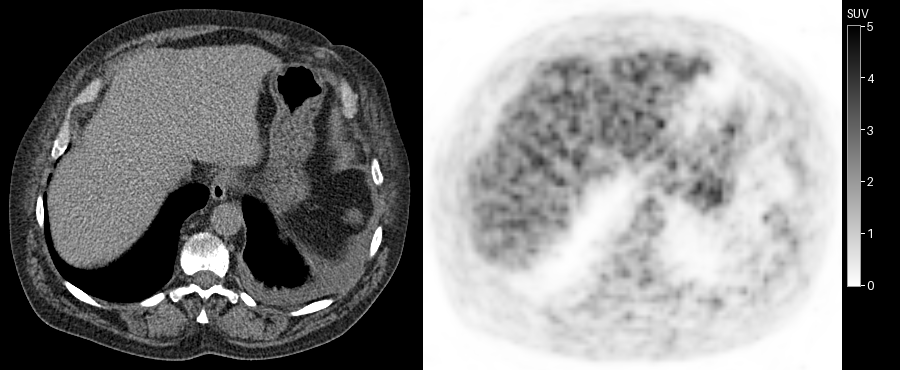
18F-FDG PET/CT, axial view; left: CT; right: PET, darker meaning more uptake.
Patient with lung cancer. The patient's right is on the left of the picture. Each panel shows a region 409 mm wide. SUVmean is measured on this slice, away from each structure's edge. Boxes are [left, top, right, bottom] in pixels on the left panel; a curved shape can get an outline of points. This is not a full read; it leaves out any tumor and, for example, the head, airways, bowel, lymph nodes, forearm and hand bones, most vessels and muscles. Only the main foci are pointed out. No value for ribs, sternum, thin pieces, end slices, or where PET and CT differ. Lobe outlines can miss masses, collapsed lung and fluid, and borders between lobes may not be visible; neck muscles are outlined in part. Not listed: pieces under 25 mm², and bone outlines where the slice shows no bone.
Lower chest and upper abdomen.
| Structure | Location | Uptake |
|---|---|---|
| liver | [48, 45, 282, 265] | SUVmean 2.2 |
| left lower lobe | [243, 199, 304, 285] | SUVmean 0.2, well below the liver |
| right lower lobe | outline 190,185 204,186 207,198 202,207 193,210 179,225 172,273 149,296 133,301 100,298 68,281 57,269 46,241 43,197 48,235 56,255 66,265 93,271 107,268 132,250 150,230 168,197 | SUVmean 0.2, well below the liver |
| stomach | [262, 63, 326, 209] | SUVmean 1.2, below the liver |
| aorta | [211, 203, 242, 235] | SUVmean 1.6, below the liver |
| inferior vena cava | [168, 168, 184, 185] | - |
| left deep back muscles | [210, 299, 272, 338] | SUVmean 0.7 |
| right deep back muscles | [129, 299, 196, 335] | SUVmean 0.8 |
| vertebrae (parts of two levels) | [182, 245, 227, 276] and [171, 283, 236, 302] and [197, 310, 207, 322] | SUVmean 1.4 |
| right ribs | [51, 140, 65, 158] and [37, 197, 42, 225] and [66, 283, 99, 306] and [143, 293, 164, 304] | - |
| left ribs | [373, 160, 381, 184] and [371, 228, 381, 256] and [240, 293, 255, 304] and [291, 300, 330, 315] | - |